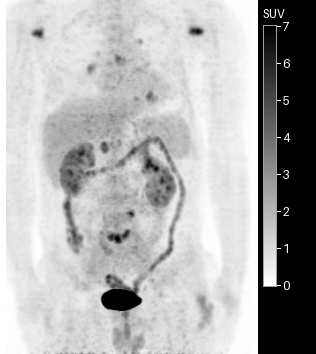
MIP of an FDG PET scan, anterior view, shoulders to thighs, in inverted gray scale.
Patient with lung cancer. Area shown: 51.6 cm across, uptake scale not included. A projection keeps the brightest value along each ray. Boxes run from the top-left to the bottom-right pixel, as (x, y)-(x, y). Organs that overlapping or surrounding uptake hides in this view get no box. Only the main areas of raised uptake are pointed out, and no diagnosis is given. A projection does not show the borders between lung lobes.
Heart (96, 61)-(174, 110): SUV up to 3.2 here. Liver, (41, 97)-(150, 198), around SUV 2.1 as projected. Spleen (132, 112)-(191, 168): around SUV 1.8 as projected. Right kidney, (57, 140)-(97, 200), SUV up to 6.2 here. Left kidney, (138, 151)-(176, 210), peak above the display maximum of SUV 7.
Focal uptake over the spine, at (106, 229)-(129, 243): peak above the display maximum of SUV 7. A focus of increased uptake lies at the level of the chest, 17 cm left of the midline, at (187, 25)-(204, 36); SUV up to 6.7 here. Focal uptake over the spine, at (126, 211)-(133, 218): SUV up to 6.2 here. A focus of increased uptake lies at the level of the chest, 15 cm right of the midline, at (30, 28)-(43, 39); SUV up to 5.9 here. Focal uptake over the spine, at (100, 142)-(107, 153): SUV up to 5.2 here. Focal uptake in the chest, near the midline, at (113, 53)-(124, 66): SUV up to 4.6 here.
Further areas of uptake project over the abdomen or pelvis at (100, 274)-(142, 310), (69, 229)-(82, 245), (63, 200)-(72, 225), (126, 146)-(137, 158), (165, 241)-(171, 255) and (73, 175)-(80, 182); brightest of these: peak above the display maximum of SUV 7.